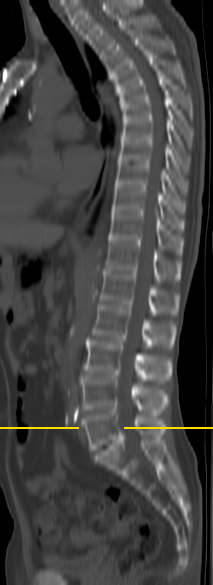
Sagittal CT along the spine; the yellow line, broken over the vertebra, marks the level of the next picture.
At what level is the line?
The line crosses the L5 vertebral body.
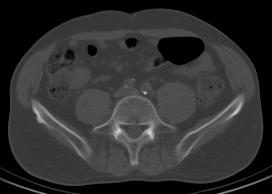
CT, axial slice, bone window.
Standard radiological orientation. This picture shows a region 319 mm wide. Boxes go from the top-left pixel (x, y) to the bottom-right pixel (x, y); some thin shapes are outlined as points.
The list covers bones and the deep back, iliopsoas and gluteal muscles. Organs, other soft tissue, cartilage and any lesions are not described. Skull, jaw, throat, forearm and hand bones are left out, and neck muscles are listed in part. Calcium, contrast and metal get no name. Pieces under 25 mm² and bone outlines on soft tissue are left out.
L5: outline (129, 96) (147, 99) (159, 119) (174, 128) (172, 130) (161, 126) (155, 130) (152, 140) (139, 148) (136, 164) (131, 163) (127, 147) (111, 132) (93, 131) (97, 126) (106, 123) (117, 104). The left iliac bone is at outline (241, 95) (243, 103) (239, 111) (204, 133) (189, 152) (178, 160) (176, 147) (181, 140) (212, 120). Right iliac bone: outline (33, 100) (86, 142) (91, 150) (87, 160) (58, 131) (37, 120) (32, 108). The left paraspinal muscles are at (140, 146) to (173, 173). Right paraspinal muscles: (93, 142) to (128, 174). The left gluteus medius is at outline (225, 125) (226, 129) (224, 131) (201, 147) (196, 148) (197, 144) (205, 136). Right gluteus medius at (45, 129) to (70, 148). Left psoas muscle: (157, 84) to (193, 121). Right psoas muscle: (76, 90) to (110, 123).